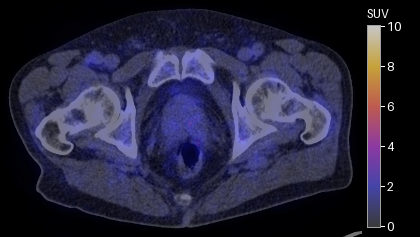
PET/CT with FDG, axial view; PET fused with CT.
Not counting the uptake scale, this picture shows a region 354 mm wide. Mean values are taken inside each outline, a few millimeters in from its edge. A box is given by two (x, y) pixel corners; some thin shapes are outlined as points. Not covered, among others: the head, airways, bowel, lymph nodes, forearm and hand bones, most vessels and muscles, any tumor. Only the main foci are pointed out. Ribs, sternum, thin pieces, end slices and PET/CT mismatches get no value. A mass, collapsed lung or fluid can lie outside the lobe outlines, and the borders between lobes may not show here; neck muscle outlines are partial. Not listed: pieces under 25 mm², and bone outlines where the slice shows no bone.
The slice passes through the pelvis.
Anatomy and uptake:
- Left femoral artery: (253, 42)-(263, 55)
- Right femoral artery: (90, 51)-(103, 63)
- Left femoral vein: (237, 47)-(252, 60)
- Right femoral vein: (104, 55)-(118, 67)
- Left gluteus maximus: outline (325, 142) (333, 145) (333, 161) (324, 174) (279, 184) (216, 211) (205, 207) (205, 199) (211, 192) (250, 165) (275, 161); SUVmean 0.6
- Right gluteus maximus: (59, 159)-(164, 214); SUVmean 0.7
- Left iliopsoas: (261, 53)-(300, 87); SUVmean 0.8
- Right iliopsoas: (65, 65)-(95, 92); SUVmean 0.9
- Left acetabulum and ischium: outline (234, 82) (238, 85) (240, 103) (246, 104) (254, 115) (275, 129) (254, 140) (231, 160) (236, 134) (231, 109); SUVmean 1.2
- Left pubic bone: (182, 50)-(213, 83); SUVmean 1.5
- Right acetabulum and ischium: (96, 88)-(136, 158); SUVmean 1.3
- Right pubic bone: (147, 51)-(178, 86); SUVmean 1.4
- Coccyx or lowest sacrum: (179, 193)-(190, 204)
- Left femur: (246, 77)-(330, 143); SUVmean 0.7
- Right femur: (35, 85)-(120, 154); SUVmean 0.6